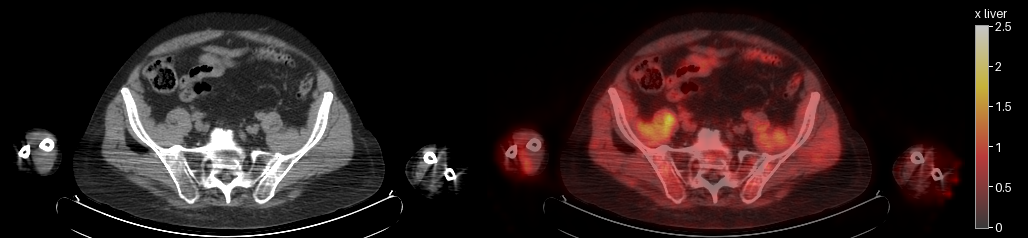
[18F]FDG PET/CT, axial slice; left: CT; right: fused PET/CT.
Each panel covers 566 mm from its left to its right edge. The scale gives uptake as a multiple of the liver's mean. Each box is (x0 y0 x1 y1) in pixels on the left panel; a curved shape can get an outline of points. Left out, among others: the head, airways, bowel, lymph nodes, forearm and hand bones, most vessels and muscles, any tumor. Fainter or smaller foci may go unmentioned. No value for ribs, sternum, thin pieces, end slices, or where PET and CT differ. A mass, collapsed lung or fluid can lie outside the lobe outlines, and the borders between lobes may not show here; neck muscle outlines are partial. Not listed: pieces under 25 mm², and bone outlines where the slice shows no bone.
The slice passes through the pelvis.
Left iliac artery at (256 113 262 119). Right iliac artery: (191 112 202 120). Left iliac vein at (248 124 259 133). Right iliac vein at (194 121 203 131). Left deep back muscles, (233 190 251 206), mean uptake 0.4 times the liver's. Right deep back muscles, (200 190 222 206), mean uptake 0.3 times the liver's. Left gluteus maximus at (273 188 302 204). Right gluteus maximus, outline 128,176 138,177 167,191 180,201 180,205 172,206 166,203 130,182 126,178, mean uptake 0.5 times the liver's. The left gluteus medius is at outline 340,110 345,112 349,124 350,148 347,155 330,169 290,187 280,187 290,171 327,138, mean uptake 0.7 times the liver's. The right gluteus medius is at outline 111,107 115,108 120,118 122,132 128,144 136,152 153,159 165,169 169,176 167,184 121,169 107,159 103,146 105,115, mean uptake 0.6 times the liver's. Left gluteus minimus: (326 106 335 132). The right gluteus minimus is at outline 120,100 125,108 127,119 144,145 143,147 130,138 123,126 118,107. The left iliopsoas is at (260 97 321 151), mean uptake 0.9 times the liver's. The right iliopsoas is at (136 100 190 146), mean uptake 1.3 times the liver's. Left ilium, outline 326,92 332,94 332,99 320,138 292,164 276,184 273,195 262,203 257,202 254,193 278,155 285,156 298,151 311,137, mean uptake 0.7 times the liver's. Right ilium, outline 123,88 128,90 145,132 163,148 176,146 175,154 196,190 197,197 193,202 189,203 179,195 164,163 135,133 121,93, mean uptake 0.8 times the liver's. Sacrum outline 218,131 230,132 232,141 242,151 239,164 241,171 246,174 254,164 251,155 254,151 277,156 252,185 234,186 229,192 227,202 219,187 206,188 198,183 176,154 179,147 194,149 208,145: mean uptake 0.6 times the liver's.